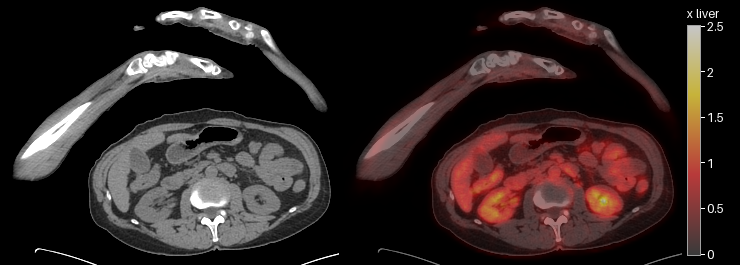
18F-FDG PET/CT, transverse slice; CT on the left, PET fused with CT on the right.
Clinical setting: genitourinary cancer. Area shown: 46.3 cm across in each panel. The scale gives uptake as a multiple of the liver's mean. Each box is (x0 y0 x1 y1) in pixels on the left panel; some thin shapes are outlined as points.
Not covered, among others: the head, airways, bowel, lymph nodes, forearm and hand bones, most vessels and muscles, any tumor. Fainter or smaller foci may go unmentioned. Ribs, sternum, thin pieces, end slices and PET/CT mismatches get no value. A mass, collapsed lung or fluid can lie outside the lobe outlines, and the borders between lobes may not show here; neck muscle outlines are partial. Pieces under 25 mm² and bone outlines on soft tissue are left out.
Abdomen.
Structures:
Gallbladder: (129 149 150 173); mean uptake 0.4 times the liver's
Left kidney: (242 185 280 214); mean uptake 1.1 times the liver's
Right kidney: (135 188 172 222); mean uptake 1.2 times the liver's
Liver: outline 156,132 164,134 166,139 173,134 195,134 193,137 177,142 168,143 165,140 144,152 133,148 128,153 131,166 127,180 130,205 125,212 122,212 116,207 108,186 109,170 116,156 130,146 138,136; here 0.8 times the whole liver's mean
Pancreas: (181 164 198 177)
Stomach: (166 127 241 163); mean uptake 0.3 times the liver's
Aorta: (204 166 216 178); mean uptake 0.8 times the liver's
Left deep back muscles: (219 218 262 243); mean uptake 0.2 times the liver's
Right deep back muscles: (160 225 210 246); mean uptake 0.2 times the liver's
Left psoas: (231 185 242 210); mean uptake 0.2 times the liver's
Right psoas: (180 193 190 217); mean uptake 0.2 times the liver's
Vertebrae (parts of two levels): (191 193 216 208) and (220 210 225 216) and outline 218,216 222,217 224,221 219,222 216,225 217,240 214,241 211,229 207,224 202,223 201,221 203,218 206,218 213,222
Right ribs: (107 191 110 198) and (132 219 137 223)
Left rib: (289 207 295 211)
On PET there is increased uptake at (258 199 262 203), in or next to the left kidney (peak uptake 2.3 times the liver's mean).